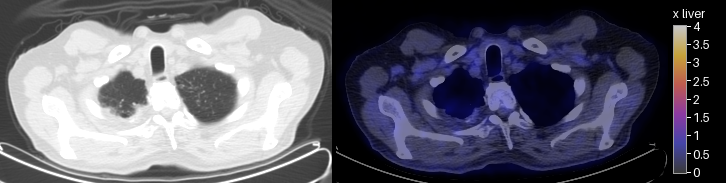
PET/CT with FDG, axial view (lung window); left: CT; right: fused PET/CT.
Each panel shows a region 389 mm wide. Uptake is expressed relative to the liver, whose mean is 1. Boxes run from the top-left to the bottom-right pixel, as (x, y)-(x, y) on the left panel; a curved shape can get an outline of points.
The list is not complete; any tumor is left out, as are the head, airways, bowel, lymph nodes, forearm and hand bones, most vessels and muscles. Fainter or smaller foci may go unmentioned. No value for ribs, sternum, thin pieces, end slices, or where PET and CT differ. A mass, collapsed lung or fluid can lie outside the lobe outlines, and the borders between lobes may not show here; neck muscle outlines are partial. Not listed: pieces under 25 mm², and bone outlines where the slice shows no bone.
Level of the thoracic inlet.
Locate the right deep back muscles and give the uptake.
At (144, 127)-(167, 146); mean uptake 0.3 times the liver's.
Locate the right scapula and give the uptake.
Outline (51, 96) (64, 103) (81, 129) (121, 142) (74, 135) (68, 141) (74, 157) (64, 157) (60, 152) (59, 123) (43, 108) (44, 98); mean uptake 0.4 times the liver's.
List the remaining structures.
Right ribs: (94, 77)-(107, 86) and (88, 100)-(101, 117) and (121, 126)-(143, 134)
Left deep back muscles: (175, 127)-(196, 145); mean uptake 0.3 times the liver's
Right clavicle: (108, 46)-(128, 62)
Left thyroid lobe: (156, 40)-(173, 54)
Right thyroid lobe: (142, 40)-(155, 60)
Vertebrae (parts of three levels): (151, 82)-(170, 92) and (152, 87)-(179, 110) and (172, 112)-(193, 129) and (154, 116)-(164, 121) and (155, 120)-(175, 148) and (143, 126)-(155, 136); mean uptake 0.6 times the liver's
Right upper lobe: (98, 71)-(146, 118); mean uptake 0.2 times the liver's
Left clavicle: (188, 39)-(211, 53)
Left upper lobe: (175, 66)-(237, 124); mean uptake 0.2 times the liver's
Left ribs: (215, 61)-(233, 72) and (238, 79)-(247, 95) and (228, 105)-(245, 121) and (183, 110)-(195, 122)
Left scapula: outline (278, 83) (287, 83) (291, 91) (277, 108) (273, 129) (276, 143) (273, 146) (264, 147) (267, 133) (264, 126) (242, 128) (217, 145) (214, 144) (219, 137) (231, 130) (258, 119) (266, 110) (271, 90); mean uptake 0.3 times the liver's